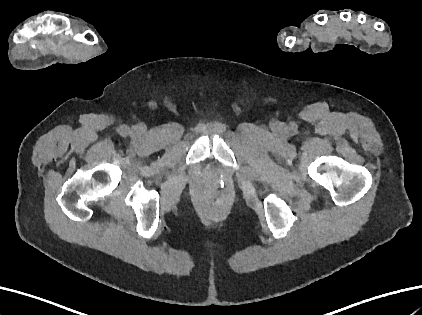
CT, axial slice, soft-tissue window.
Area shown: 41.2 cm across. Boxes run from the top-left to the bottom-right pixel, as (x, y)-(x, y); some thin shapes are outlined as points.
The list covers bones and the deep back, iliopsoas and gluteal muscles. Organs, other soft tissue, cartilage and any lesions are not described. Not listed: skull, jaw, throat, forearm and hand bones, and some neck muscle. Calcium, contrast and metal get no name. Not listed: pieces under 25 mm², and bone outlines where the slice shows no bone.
Pelvic level.
Anatomy:
- Left ischium: (263, 194)-(294, 239)
- Left pubic body: (212, 134)-(236, 167)
- Right ischium: (125, 186)-(158, 237)
- Right pubic bone: (185, 135)-(208, 165)
- Left femur: (308, 155)-(371, 207)
- Right femur: (57, 163)-(121, 220)
- Left gluteus maximus: outline (356, 207) (363, 207) (366, 217) (360, 228) (346, 237) (331, 240) (294, 259) (250, 271) (241, 272) (234, 266) (236, 253) (286, 240) (304, 221) (322, 210)
- Right gluteus maximus: (53, 218)-(190, 274)
- Left iliopsoas: (305, 138)-(327, 155)
- Right iliopsoas: (87, 139)-(113, 158)